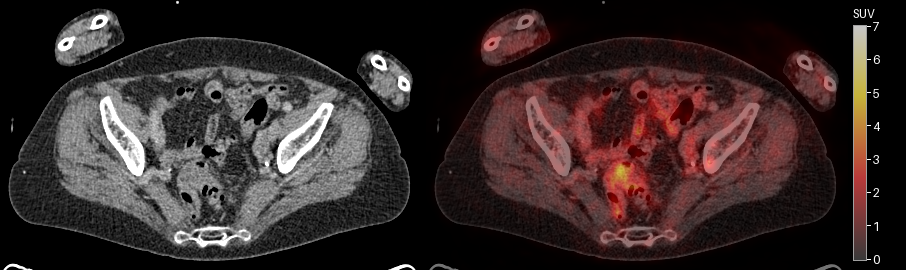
PET/CT with FDG, axial slice; left: CT; right: fused PET/CT.
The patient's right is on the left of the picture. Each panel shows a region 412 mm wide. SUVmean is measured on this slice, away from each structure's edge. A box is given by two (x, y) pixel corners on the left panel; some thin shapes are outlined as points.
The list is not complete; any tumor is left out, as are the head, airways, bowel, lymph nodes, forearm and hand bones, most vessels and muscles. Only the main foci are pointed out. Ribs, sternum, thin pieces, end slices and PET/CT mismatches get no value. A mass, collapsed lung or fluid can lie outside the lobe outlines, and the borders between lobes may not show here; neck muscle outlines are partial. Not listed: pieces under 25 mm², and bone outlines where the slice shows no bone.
Pelvis.
The left iliac artery is at (282, 102)-(290, 111). The right iliac artery is at (150, 109)-(158, 134). Left external iliac vein: (257, 119)-(278, 149). Right iliac vein at (153, 129)-(163, 146). Left gluteus maximus outline (353, 170) (358, 172) (358, 183) (349, 194) (302, 206) (269, 229) (257, 229) (260, 218) (285, 193): SUVmean about 0.5. Right gluteus maximus outline (60, 161) (93, 170) (144, 199) (170, 227) (172, 237) (164, 237) (130, 212) (82, 197) (68, 189) (60, 174): SUVmean about 0.6. Left gluteus medius (293, 113)-(367, 183): SUVmean about 1.0. Right gluteus medius, (59, 104)-(115, 171), SUVmean about 0.8. The left gluteus minimus is at outline (341, 109) (347, 110) (349, 117) (329, 145) (307, 160) (302, 160) (330, 125) (333, 113), SUVmean about 0.9. The right gluteus minimus is at outline (88, 99) (95, 102) (99, 125) (121, 156) (122, 165) (91, 134) (83, 112) (83, 104), SUVmean about 0.9. The left iliopsoas is at outline (321, 90) (330, 90) (333, 97) (324, 101) (292, 131) (277, 134) (280, 118) (303, 106) (310, 96), SUVmean about 1.1. The right iliopsoas is at outline (102, 86) (112, 87) (147, 116) (149, 132) (143, 140) (123, 123) (113, 102) (99, 91), SUVmean about 0.9. The left ilium is at (277, 102)-(332, 172), SUVmean about 1.3. Right ilium (100, 96)-(144, 175): SUVmean about 0.9. Sacrum (174, 227)-(250, 246): SUVmean about 0.7.
Further areas of uptake in the abdomen or pelvis: (190, 165)-(199, 178); peak SUV 5.0 in this picture.